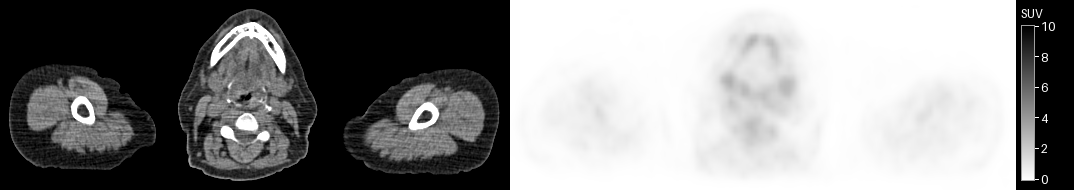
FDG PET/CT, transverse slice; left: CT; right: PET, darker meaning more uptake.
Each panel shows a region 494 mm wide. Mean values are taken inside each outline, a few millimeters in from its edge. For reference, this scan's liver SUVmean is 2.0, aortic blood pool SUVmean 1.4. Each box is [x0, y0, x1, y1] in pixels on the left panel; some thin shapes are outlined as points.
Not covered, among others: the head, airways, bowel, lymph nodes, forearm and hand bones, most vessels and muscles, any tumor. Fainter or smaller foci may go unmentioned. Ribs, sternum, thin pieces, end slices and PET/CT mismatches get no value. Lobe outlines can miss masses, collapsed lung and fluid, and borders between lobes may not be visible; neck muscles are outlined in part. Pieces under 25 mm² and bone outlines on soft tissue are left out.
Level of the middle cervical spine.
Anatomy and uptake:
Left humerus: [408, 103, 437, 130]; SUVmean 0.8
Right humerus: [72, 96, 95, 124]; SUVmean 0.9
Cervical vertebrae (parts of two levels): [237, 113, 256, 129] and [223, 126, 231, 131] and [222, 129, 236, 140] and [258, 132, 268, 139]
Focal uptake at the level of the middle of the neck, right of the midline, in front of the spine, at [215, 77, 222, 86]: peak SUV 3.1 in this picture.